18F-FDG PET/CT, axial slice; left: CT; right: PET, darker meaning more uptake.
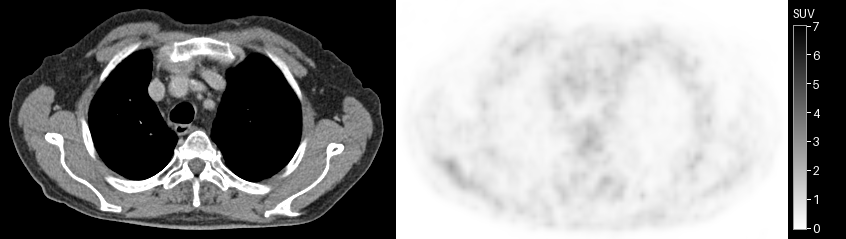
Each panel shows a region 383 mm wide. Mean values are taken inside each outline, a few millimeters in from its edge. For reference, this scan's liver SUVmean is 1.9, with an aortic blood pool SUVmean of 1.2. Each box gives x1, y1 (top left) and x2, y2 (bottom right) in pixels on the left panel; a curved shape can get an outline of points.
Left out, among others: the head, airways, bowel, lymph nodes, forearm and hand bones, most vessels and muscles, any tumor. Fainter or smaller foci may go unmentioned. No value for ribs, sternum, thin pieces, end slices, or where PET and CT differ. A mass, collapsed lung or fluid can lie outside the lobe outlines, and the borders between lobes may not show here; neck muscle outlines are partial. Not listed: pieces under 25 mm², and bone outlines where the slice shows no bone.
Thoracic level.
Outlined structures:
Left upper lobe: x1=211 y1=55 x2=301 y2=179; SUVmean 0.3, well below the liver
Right upper lobe: x1=90 y1=51 x2=176 y2=179; SUVmean 0.4, well below the liver
Left deep back muscles: x1=201 y1=183 x2=229 y2=205; SUVmean 1.0
Right deep back muscles: x1=161 y1=182 x2=190 y2=205; SUVmean 0.8
Left scapula: outline 332,143 341,144 342,151 330,158 326,173 315,185 290,202 289,209 293,213 266,215 319,178 326,167 327,148
Right scapula: outline 48,133 56,133 62,137 63,161 71,173 87,182 107,203 119,207 119,210 103,209 98,196 67,172 61,163 59,148 45,138
Sternum: x1=172 y1=36 x2=230 y2=61
Vertebrae (parts of two levels): x1=181 y1=131 x2=215 y2=159 and x1=164 y1=163 x2=192 y2=188 and x1=201 y1=163 x2=227 y2=190 and x1=193 y1=182 x2=200 y2=205; SUVmean 1.5
Right ribs: x1=100 y1=46 x2=136 y2=81 and x1=84 y1=122 x2=93 y2=156 and outline 176,150 181,163 162,183 143,190 125,191 107,179 116,178 124,182 146,180 162,171 173,159
Left ribs: x1=270 y1=55 x2=300 y2=97 and x1=285 y1=143 x2=304 y2=174 and outline 216,153 219,154 221,163 235,177 263,186 267,191 253,193 229,184 213,167 212,160